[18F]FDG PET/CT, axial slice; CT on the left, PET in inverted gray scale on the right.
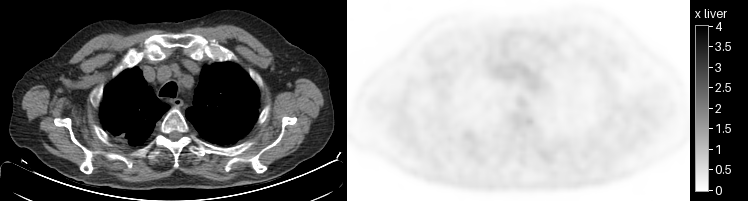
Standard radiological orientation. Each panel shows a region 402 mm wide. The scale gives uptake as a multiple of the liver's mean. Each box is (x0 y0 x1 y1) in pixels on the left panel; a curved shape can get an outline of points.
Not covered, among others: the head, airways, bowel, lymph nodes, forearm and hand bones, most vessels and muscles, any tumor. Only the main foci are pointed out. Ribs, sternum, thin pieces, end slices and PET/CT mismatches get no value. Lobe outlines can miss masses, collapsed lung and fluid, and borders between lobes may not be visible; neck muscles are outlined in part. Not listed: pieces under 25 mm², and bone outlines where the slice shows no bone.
Thoracic level.
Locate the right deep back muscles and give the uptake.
At (146 148 172 169); mean uptake 0.4 times the liver's.
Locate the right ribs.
At (113 50 139 76) and (90 87 101 105) and (95 127 110 145) and (134 141 155 154).
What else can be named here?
Left deep back muscles: (181 149 203 167); mean uptake 0.4 times the liver's
Left ribs: (209 43 233 60) and (250 70 262 86) and (259 108 267 123) and outline 191,137 220,149 228,149 245,143 251,144 240,152 227,155 206,152
Right scapula: outline 56,118 70,119 75,138 90,151 114,153 127,162 93,153 92,169 89,173 84,172 80,167 85,158 83,150 72,140 70,131 65,126 56,125
Sternum: (151 34 202 48)
Left scapula: outline 284,117 295,118 295,121 287,124 280,139 261,153 259,159 266,167 264,171 258,172 250,161 239,160 226,168 227,162 235,156 255,156 272,144 282,131
Left upper lobe: (186 63 258 145); mean uptake 0.2 times the liver's
Right clavicle: (146 44 165 60)
Left clavicle: (191 48 203 58)
Right upper lobe: (103 68 167 145); mean uptake 0.3 times the liver's
Vertebrae (parts of two levels): (161 109 187 132) and (159 136 168 141) and (180 137 187 140) and outline 186,139 189,139 189,142 179,151 176,159 177,165 175,166 175,156 172,151 157,141 172,143 and (190 146 203 155) and (151 151 156 156); mean uptake 0.7 times the liver's